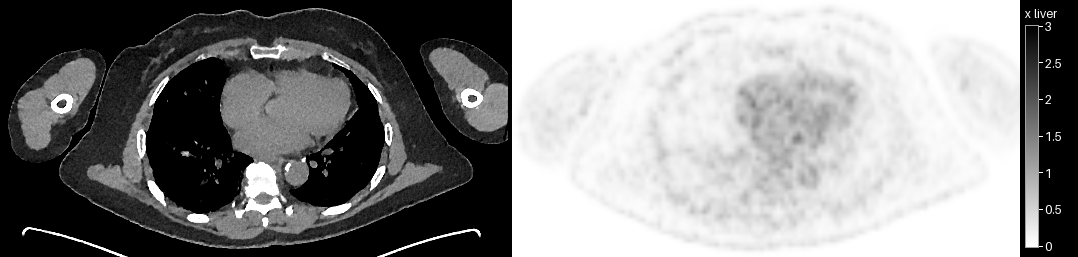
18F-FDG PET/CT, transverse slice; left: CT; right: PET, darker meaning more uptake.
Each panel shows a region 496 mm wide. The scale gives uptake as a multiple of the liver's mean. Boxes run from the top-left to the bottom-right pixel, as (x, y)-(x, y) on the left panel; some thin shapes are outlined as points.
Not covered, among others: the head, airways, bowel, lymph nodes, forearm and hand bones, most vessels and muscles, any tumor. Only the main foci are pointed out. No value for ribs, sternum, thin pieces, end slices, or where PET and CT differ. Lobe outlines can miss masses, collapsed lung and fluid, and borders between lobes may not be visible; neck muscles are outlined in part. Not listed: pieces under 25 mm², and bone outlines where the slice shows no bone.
Chest.
Left lower lobe, (291, 102)-(383, 206), mean uptake 0.3 times the liver's. Right lower lobe (145, 119)-(253, 212): mean uptake 0.3 times the liver's. Right middle lobe, (149, 58)-(225, 127), mean uptake 0.2 times the liver's. The left upper lobe is at outline (341, 67) (356, 74) (373, 93) (376, 101) (360, 106) (352, 79). The myocardium is at outline (322, 79) (346, 82) (350, 89) (350, 105) (343, 122) (335, 130) (316, 138) (308, 132) (333, 119) (342, 102) (339, 88) (335, 85) (320, 88) (303, 105) (288, 104) (284, 100), mean uptake 0.6 times the liver's. The left atrium is at (236, 120)-(306, 156), mean uptake 0.8 times the liver's. The right atrium is at (222, 74)-(273, 127), mean uptake 0.9 times the liver's. Left ventricle, (277, 86)-(341, 131), mean uptake 0.9 times the liver's. Right ventricle (268, 69)-(323, 99): mean uptake 0.7 times the liver's. The aorta is at (284, 160)-(308, 186), mean uptake 0.8 times the liver's. Left deep back muscles (270, 211)-(312, 227): mean uptake 0.3 times the liver's. Right deep back muscles (219, 211)-(259, 231): mean uptake 0.3 times the liver's. Left humerus, (461, 88)-(483, 107), mean uptake 0.1 times the liver's. The right humerus is at (49, 93)-(72, 113), mean uptake 0.2 times the liver's. Sternum at (249, 45)-(282, 57). The vertebrae (parts of two levels) are at (247, 163)-(276, 196) and outline (273, 200) (278, 200) (281, 208) (273, 207) (264, 213) (256, 208) (250, 208) (239, 218) (236, 216) (236, 209) (243, 209) (248, 202) (267, 205) and (284, 206)-(292, 215) and (262, 217)-(267, 225), mean uptake 0.7 times the liver's. Right ribs: (199, 54)-(206, 58) and (150, 79)-(166, 105) and (137, 131)-(144, 158) and (150, 182)-(166, 205) and (184, 214)-(211, 222). The left ribs are at (324, 54)-(349, 68) and (368, 85)-(381, 102) and (385, 125)-(392, 145) and (370, 168)-(383, 190) and (320, 205)-(349, 215).